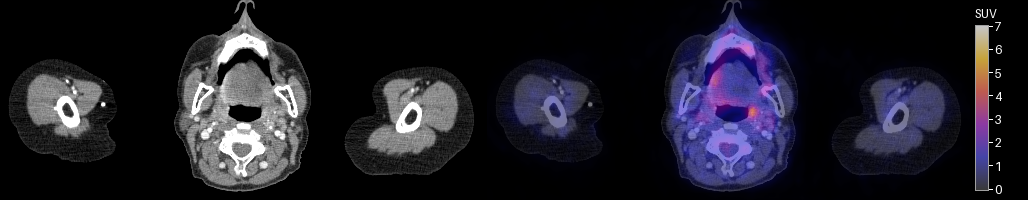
18F-FDG PET/CT, transverse slice; left: CT; right: fused PET/CT.
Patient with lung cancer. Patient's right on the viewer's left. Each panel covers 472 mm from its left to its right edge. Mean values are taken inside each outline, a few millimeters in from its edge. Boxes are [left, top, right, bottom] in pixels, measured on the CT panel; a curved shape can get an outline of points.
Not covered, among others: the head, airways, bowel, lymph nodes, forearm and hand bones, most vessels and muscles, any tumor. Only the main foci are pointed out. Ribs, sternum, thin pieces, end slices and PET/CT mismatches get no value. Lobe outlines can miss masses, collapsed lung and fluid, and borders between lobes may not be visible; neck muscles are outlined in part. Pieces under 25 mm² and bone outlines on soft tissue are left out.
Level of the upper cervical spine.
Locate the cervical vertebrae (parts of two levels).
At [237, 123, 249, 128] and [219, 129, 264, 175].
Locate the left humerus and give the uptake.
At [395, 102, 421, 133]; SUVmean 0.6.
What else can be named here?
Right humerus: [55, 96, 79, 128]; SUVmean 0.7
Focal uptake at the level of the upper neck, left of the midline, in front of the spine, at [260, 106, 271, 118]: peak SUV 4.5 in this picture. A focus of increased uptake lies at the level of the upper neck, over 4 cm in front of the spine, at [223, 70, 233, 87]; peak SUV 3.5 in this picture. A focus of increased uptake lies at the level of the upper neck, over 4 cm in front of the spine, at [254, 45, 265, 52]; peak SUV 3.3 in this picture. Focal uptake at the level of the upper neck, near the midline, in front of the spine, at [232, 97, 241, 105]: peak SUV 3.1 in this picture.